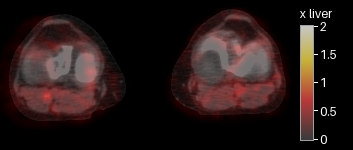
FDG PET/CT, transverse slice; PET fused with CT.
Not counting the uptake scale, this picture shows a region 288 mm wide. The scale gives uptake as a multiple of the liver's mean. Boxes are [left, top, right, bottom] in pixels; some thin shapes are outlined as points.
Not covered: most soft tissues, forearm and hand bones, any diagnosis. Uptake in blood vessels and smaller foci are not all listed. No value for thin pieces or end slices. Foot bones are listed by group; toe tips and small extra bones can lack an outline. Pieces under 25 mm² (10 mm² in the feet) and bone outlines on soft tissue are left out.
Knee region.
Left femur at [200, 58, 215, 74]. Right femur [73, 49, 97, 85]: about 0.2 x liver. Left tibia [198, 32, 268, 78]: about 0.2 x liver. Right tibia [26, 45, 74, 80]: about 0.0 x liver.